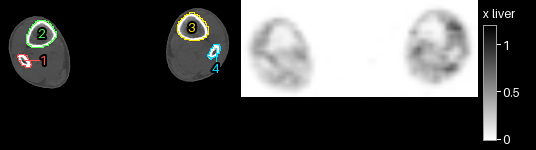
FDG PET/CT, axial view (bone window); CT on the left, PET in inverted gray scale on the right.
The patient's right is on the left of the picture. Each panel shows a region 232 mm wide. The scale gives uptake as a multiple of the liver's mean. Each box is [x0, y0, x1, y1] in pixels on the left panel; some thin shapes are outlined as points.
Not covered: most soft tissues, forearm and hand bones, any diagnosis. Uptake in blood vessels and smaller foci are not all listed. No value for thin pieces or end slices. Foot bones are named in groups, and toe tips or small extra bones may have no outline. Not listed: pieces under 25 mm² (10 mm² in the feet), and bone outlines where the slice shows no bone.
The slice passes through the lower legs.
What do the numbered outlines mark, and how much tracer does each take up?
1: right fibula
2: right tibia, mean uptake 0.1 times the liver's
3: left tibia, mean uptake 0.1 times the liver's
4: left fibula